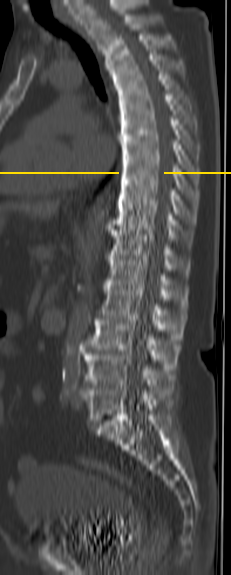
The yellow line on this side view shows where the following axial slice lies.
Level: T9.
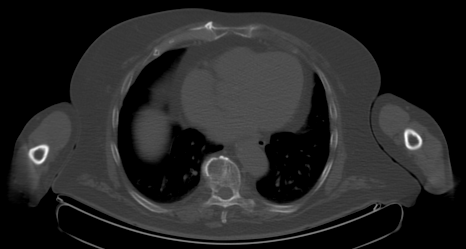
Transverse CT slice, bone window.
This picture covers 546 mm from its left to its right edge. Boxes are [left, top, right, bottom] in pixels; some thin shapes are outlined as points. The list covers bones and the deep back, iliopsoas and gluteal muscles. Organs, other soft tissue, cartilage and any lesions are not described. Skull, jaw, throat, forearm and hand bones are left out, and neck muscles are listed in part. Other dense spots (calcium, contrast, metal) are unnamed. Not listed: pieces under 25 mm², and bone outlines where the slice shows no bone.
| Structure | Location |
|---|---|
| part of T8 | [222, 210, 226, 221] |
| T9 vertebra | [202, 156, 253, 211] |
| left 5th rib | [318, 71, 330, 92] |
| left 6th rib | [330, 104, 336, 119] |
| left 7th rib | [330, 131, 337, 148] |
| left 8th rib | [315, 162, 331, 191] |
| left 9th rib | [265, 203, 295, 212] |
| right 5th rib | [145, 52, 156, 61] |
| right 6th rib | [121, 74, 131, 93] |
| right 7th rib | [113, 108, 117, 128] |
| right 8th rib | [111, 144, 119, 164] |
| right 9th rib | outline 130,192 134,192 155,206 170,210 167,212 152,211 137,201 |
| sternum | [210, 26, 251, 39] |
| left humerus | [403, 127, 421, 149] |
| right humerus | [28, 143, 49, 165] |
| left deep back muscles | [229, 208, 265, 221] |
| right deep back muscles | [181, 208, 218, 221] |